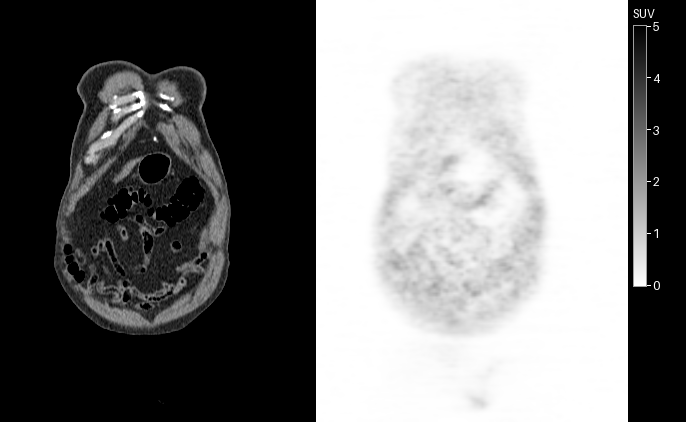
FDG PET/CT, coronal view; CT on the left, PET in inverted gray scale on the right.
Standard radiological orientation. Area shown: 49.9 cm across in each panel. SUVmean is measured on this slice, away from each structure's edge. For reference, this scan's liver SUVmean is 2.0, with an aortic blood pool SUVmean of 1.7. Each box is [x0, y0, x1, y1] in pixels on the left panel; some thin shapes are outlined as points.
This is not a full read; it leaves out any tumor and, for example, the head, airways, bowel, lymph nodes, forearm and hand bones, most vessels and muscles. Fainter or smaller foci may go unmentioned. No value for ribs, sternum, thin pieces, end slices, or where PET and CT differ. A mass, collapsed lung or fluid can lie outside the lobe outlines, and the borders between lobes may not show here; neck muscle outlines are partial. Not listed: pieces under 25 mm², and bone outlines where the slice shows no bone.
The plane lies in the front part of the trunk.
| Structure | Location | Uptake |
|---|---|---|
| liver | outline 139,156 142,157 140,160 135,161 126,175 117,181 113,179 118,175 124,166 124,163 129,159 138,158 | - |
| stomach with its contents | [136, 152, 170, 183] | mean SUV 0.1, well below the liver |
| sternum | [139, 92, 143, 106] | - |